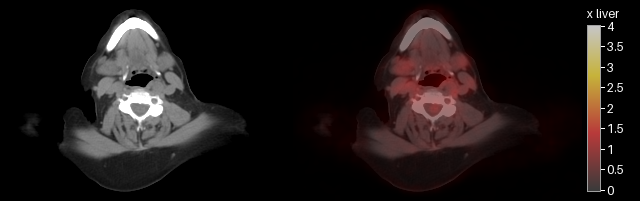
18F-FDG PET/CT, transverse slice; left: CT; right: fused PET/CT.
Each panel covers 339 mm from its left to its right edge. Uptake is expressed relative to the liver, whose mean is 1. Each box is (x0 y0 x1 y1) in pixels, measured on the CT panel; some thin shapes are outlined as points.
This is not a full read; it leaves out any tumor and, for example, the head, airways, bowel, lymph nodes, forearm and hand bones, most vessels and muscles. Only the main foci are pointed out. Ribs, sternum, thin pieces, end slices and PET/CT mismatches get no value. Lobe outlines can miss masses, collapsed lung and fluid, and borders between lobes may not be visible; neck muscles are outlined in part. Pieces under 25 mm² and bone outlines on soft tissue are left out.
Level of the middle cervical spine.
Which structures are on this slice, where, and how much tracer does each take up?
Cervical vertebrae (parts of two levels): outline 141,92 155,95 161,102 157,108 156,98 150,99 153,105 151,108 148,103 129,104 131,111 138,117 149,111 141,121 141,128 137,129 138,121 120,108 119,98 124,93 129,95 and (149 106 160 116)